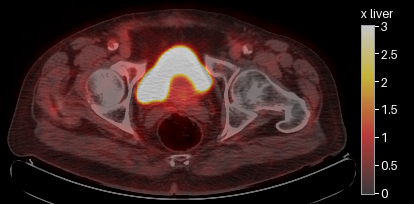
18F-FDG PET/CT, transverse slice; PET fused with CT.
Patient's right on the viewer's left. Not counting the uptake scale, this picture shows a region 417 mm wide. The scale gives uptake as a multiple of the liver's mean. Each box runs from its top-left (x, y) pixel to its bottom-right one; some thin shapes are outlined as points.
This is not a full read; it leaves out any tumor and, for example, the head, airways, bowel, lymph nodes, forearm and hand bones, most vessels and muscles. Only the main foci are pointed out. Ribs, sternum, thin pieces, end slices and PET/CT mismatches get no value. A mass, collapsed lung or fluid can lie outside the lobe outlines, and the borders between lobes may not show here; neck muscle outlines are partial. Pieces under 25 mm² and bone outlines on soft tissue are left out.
Pelvis.
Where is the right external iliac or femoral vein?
At (119, 45) to (130, 58).
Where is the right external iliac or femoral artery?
At (108, 41) to (117, 50).
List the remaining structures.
Left femoral artery: (242, 44) to (252, 53)
Sacrum: (169, 155) to (190, 165)
Left femoral vein: (228, 45) to (241, 58)
Bladder: (137, 45) to (208, 103); peak above the display maximum of 3 x liver
Left femur: (231, 69) to (309, 132); about 0.1 x liver
Left pelvic bone around the acetabulum: outline (205, 56) (239, 68) (229, 84) (229, 89) (242, 105) (254, 110) (256, 114) (239, 131) (223, 140) (221, 134) (226, 124) (224, 87) (208, 71); about 0.2 x liver
Right gluteus minimus: outline (64, 79) (66, 79) (65, 95) (68, 101) (73, 106) (90, 112) (93, 115) (92, 118) (85, 118) (61, 105) (60, 97) (63, 93)
Right iliopsoas muscle: (80, 45) to (107, 62); about 0.4 x liver
Right pelvic bone around the acetabulum: (93, 61) to (145, 133); about 0.4 x liver
Right femur: (85, 68) to (123, 106); about 0.2 x liver
Left gluteus maximus: (196, 130) to (320, 174); about 0.3 x liver
Left iliopsoas muscle: (254, 51) to (282, 83); about 0.4 x liver
Right gluteus maximus: (39, 124) to (160, 175); about 0.4 x liver
Right gluteus medius: (35, 77) to (65, 123); about 0.5 x liver